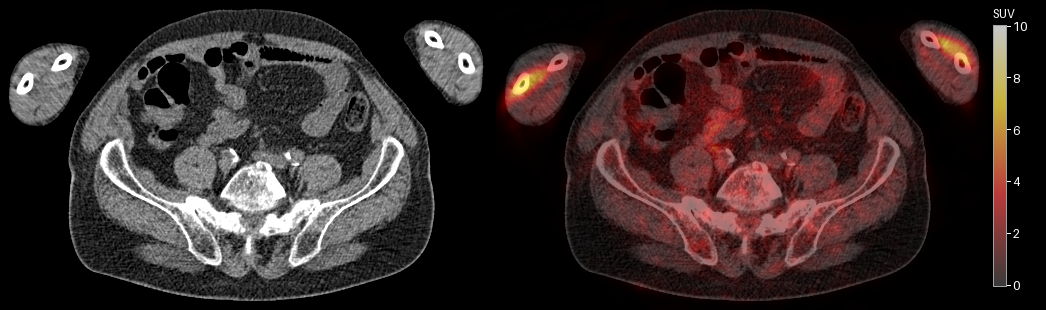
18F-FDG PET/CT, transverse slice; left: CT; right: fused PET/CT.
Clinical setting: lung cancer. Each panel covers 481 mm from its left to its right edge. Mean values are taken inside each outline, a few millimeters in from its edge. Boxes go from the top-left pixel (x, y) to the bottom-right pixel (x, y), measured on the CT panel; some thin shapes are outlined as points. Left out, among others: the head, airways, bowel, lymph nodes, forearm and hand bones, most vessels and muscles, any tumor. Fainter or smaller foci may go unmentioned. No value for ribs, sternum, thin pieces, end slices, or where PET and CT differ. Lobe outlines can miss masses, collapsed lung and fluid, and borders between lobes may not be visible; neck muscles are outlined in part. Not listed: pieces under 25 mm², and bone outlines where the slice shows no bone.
The slice passes through the pelvis.
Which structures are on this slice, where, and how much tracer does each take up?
On this slice:
- Left iliac artery: (285, 149) to (304, 165); SUVmean 1.9
- Right iliac artery: (223, 149) to (236, 159)
- Left iliac vein: (254, 151) to (287, 168); SUVmean 1.5
- Right iliac vein: (218, 157) to (231, 173)
- Left deep back muscles: (258, 240) to (287, 275); SUVmean 1.2
- Right deep back muscles: (221, 236) to (247, 273); SUVmean 1.0
- Left gluteus maximus: (318, 243) to (365, 265); SUVmean 0.8
- Right gluteus maximus: (134, 243) to (193, 270); SUVmean 0.8
- Left gluteus medius: outline (403, 165) (407, 169) (408, 188) (396, 215) (348, 241) (331, 241) (329, 231) (334, 223) (355, 206) (381, 194); SUVmean 1.2
- Right gluteus medius: (94, 179) to (182, 244); SUVmean 1.0
- Left iliopsoas: (298, 145) to (379, 199); SUVmean 1.4
- Right iliopsoas: (131, 148) to (214, 199); SUVmean 1.6
- Left ilium: outline (388, 135) (402, 146) (401, 161) (393, 176) (373, 193) (343, 208) (325, 229) (319, 250) (308, 261) (292, 265) (289, 256) (295, 237) (305, 227) (318, 202) (345, 199) (364, 188) (380, 159) (383, 137); SUVmean 1.7
- Right ilium: outline (118, 137) (122, 139) (128, 167) (144, 188) (169, 202) (184, 203) (190, 197) (188, 205) (219, 246) (219, 264) (203, 262) (189, 250) (188, 239) (167, 211) (124, 190) (104, 173) (100, 164) (104, 146); SUVmean 1.8
- Sacrum: (189, 197) to (237, 228) and (272, 200) to (317, 230); SUVmean 2.0
- Vertebra: (221, 163) to (284, 210) and (225, 222) to (244, 231) and (265, 222) to (285, 235); SUVmean 2.4
A focus of increased uptake lies in or next to an elbow, forearm or hand, at (12, 69) to (52, 99); peak SUV 7.8 in this picture. There is a focus of increased uptake in or next to an elbow, forearm or hand (peak SUV 6.8 in this picture), at (439, 37) to (475, 66).
There is also increased uptake at (216, 145) to (221, 151) (peak SUV 4.6 in this picture), outside the named organs.